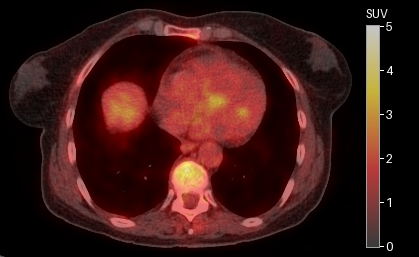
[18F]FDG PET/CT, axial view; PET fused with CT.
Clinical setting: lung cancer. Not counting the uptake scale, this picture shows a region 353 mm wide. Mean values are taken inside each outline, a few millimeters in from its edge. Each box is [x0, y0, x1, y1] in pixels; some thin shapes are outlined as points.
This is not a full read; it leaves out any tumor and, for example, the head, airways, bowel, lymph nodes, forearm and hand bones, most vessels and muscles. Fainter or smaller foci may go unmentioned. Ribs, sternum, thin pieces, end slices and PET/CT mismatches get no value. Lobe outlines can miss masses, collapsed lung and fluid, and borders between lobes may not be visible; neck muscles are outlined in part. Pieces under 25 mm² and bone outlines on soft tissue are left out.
Level of the lung bases and upper abdomen.
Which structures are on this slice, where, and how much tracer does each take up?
Structures:
- Liver: [103, 84, 144, 126]; SUVmean 2.5
- Left lower lobe: [212, 112, 298, 216]; SUVmean 0.5
- Right lower lobe: [74, 98, 179, 216]; SUVmean 0.5
- Right middle lobe: [77, 35, 191, 106]; SUVmean 0.4
- Left upper lobe: outline 220,41 248,44 270,58 291,86 295,111 277,111 266,116 268,87 259,69 233,46 220,45; SUVmean 0.3
- Myocardium: outline 239,71 259,75 268,94 267,113 261,126 251,136 239,140 231,134 247,129 259,113 262,98 253,79 242,77 221,99 209,100 203,105 203,100 215,87; SUVmean 1.7
- Left atrium: [192, 114, 230, 137]; SUVmean 1.7
- Right atrium: [155, 77, 198, 133]; SUVmean 1.6
- Left ventricle: [203, 78, 261, 133]; SUVmean 1.9
- Right ventricle: [177, 52, 244, 103]; SUVmean 1.6
- Aorta: [199, 143, 222, 166]; SUVmean 1.7
- Inferior vena cava: [162, 121, 171, 133]
- Left deep back muscles: [195, 215, 238, 234]; SUVmean 1.2
- Right deep back muscles: [142, 215, 185, 234]; SUVmean 1.0
- Sternum: [164, 25, 200, 37]
- Vertebrae (parts of two levels): [172, 161, 207, 205] and [199, 198, 207, 205] and [172, 203, 207, 220]; SUVmean 3.4
- Right ribs: [77, 57, 97, 85] and [66, 109, 73, 126] and [69, 143, 74, 163] and [78, 180, 93, 207] and [163, 190, 174, 207] and [111, 218, 134, 227]
- Left ribs: [283, 69, 298, 90] and [297, 112, 305, 128] and [297, 146, 304, 165] and [280, 181, 293, 207] and [205, 190, 214, 204] and [242, 218, 261, 225]